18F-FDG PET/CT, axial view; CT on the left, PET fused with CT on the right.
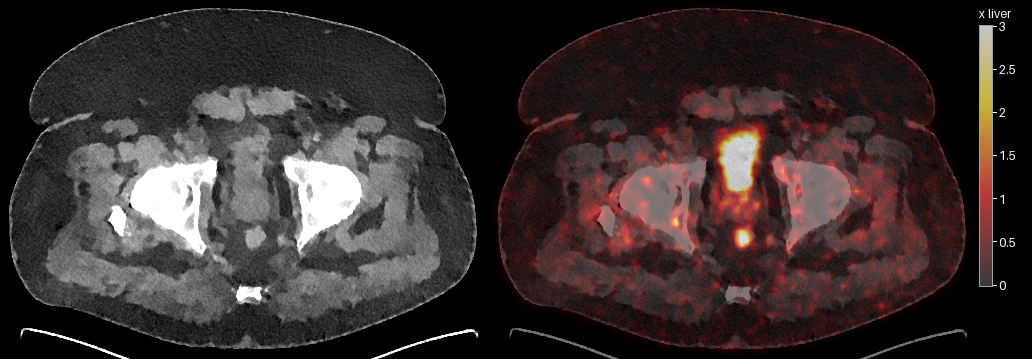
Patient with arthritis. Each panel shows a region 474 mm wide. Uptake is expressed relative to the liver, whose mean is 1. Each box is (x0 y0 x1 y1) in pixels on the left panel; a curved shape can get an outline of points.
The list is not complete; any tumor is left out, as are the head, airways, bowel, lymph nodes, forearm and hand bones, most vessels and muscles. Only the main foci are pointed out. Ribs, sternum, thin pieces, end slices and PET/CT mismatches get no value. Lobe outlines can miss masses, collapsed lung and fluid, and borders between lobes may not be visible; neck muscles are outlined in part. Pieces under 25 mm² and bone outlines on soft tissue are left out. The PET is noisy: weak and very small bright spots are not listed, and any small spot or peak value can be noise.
Pelvis.
Structures:
Urinary bladder: (233 139 264 190); peak over 3 x liver, where the scale ends
Left femoral artery: (313 132 322 140)
Right femoral artery: (173 134 182 144)
Left femoral vein: (303 135 312 148)
Right femoral vein: (184 140 194 151)
Left gluteus maximus: outline 420,228 428,228 434,235 435,259 432,267 414,281 312,316 284,316 273,305 273,298 290,278 306,269 340,272 394,262 409,253; mean uptake 0.3 times the liver's
Right gluteus maximus: (53 240 223 319); mean uptake 0.2 times the liver's
Left gluteus medius: (360 188 414 251); mean uptake 0.5 times the liver's
Right gluteus medius: (87 194 114 248); mean uptake 0.7 times the liver's
Left gluteus minimus: (363 178 379 214)
Left iliopsoas: (319 131 360 160); mean uptake 0.3 times the liver's
Right iliopsoas: (138 137 169 159); mean uptake 0.2 times the liver's
Left hip bone around the acetabulum: outline 283,159 324,164 318,179 307,187 307,193 322,205 349,211 341,221 308,239 301,250 296,244 303,227 299,187 285,175; mean uptake 0.5 times the liver's
Right hip bone around the acetabulum: outline 211,159 218,160 218,167 212,183 205,184 200,191 196,230 204,247 203,252 197,252 180,235 158,224 154,217 180,210 191,202 191,188 174,172 174,165 203,164; mean uptake 0.5 times the liver's
Coccyx or lowest sacrum: (231 286 261 301)
Left femur: (311 164 362 215); mean uptake 0.2 times the liver's
Right femur: (108 165 186 238); mean uptake 0.3 times the liver's
There is also increased uptake at (249 230 259 245) (peak over 3 x liver, where the scale ends).